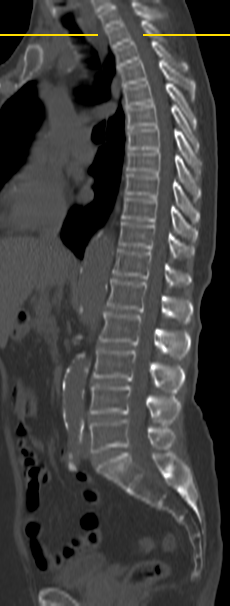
The yellow line on this side view shows where the following axial slice lies.
The line crosses the T2 vertebral body.
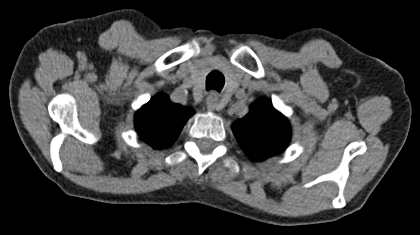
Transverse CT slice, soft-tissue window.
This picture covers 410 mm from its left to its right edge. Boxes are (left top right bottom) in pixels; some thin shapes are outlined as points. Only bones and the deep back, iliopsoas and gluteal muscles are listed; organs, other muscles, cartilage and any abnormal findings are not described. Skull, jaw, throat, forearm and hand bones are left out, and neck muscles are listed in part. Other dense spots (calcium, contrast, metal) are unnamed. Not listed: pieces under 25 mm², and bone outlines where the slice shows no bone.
| Structure | Location |
|---|---|
| T2 vertebra | (189 113 224 140) and outline 185,147 198,150 200,154 218,153 223,150 225,152 200,172 199,164 |
| part of T3 | (166 153 185 163) and (225 159 238 170) and (185 142 198 150) and (214 147 224 152) |
| left 1st rib | (272 96 291 117) |
| left 2nd rib | (280 145 301 161) |
| right 1st rib | (132 94 148 109) |
| right 2nd rib | (123 131 139 146) |
| left clavicle | (231 47 264 76) |
| right clavicle | (156 41 198 70) |
| left scapula | outline 354,142 363,142 366,149 349,161 343,189 344,205 335,207 332,202 339,189 333,181 308,185 335,170 346,147 |
| right scapula | (48 96 94 171) |
| left deep back muscles | (206 162 238 187) |
| right deep back muscles | (163 159 196 180) |